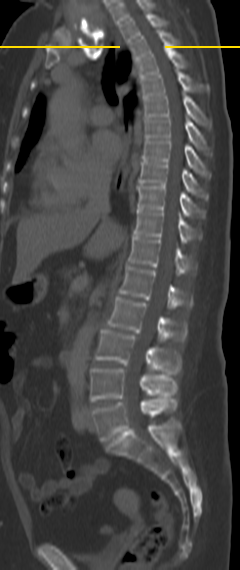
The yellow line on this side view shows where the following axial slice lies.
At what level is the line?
The line runs through the body of T3.
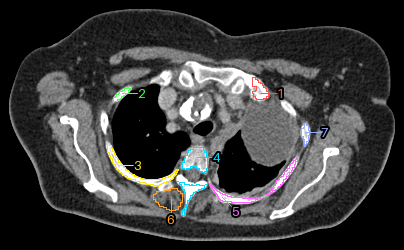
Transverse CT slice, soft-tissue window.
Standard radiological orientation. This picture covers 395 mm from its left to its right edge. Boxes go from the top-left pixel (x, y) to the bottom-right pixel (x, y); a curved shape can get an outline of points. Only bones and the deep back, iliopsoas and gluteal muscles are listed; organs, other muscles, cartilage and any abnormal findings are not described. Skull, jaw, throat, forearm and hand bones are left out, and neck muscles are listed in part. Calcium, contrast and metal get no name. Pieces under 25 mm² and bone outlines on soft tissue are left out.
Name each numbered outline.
1: left 1st rib
2: right 2nd rib
3: right 4th rib
4: T3 vertebra
5: left 4th rib
6: right deep back muscles
7: left 3rd rib
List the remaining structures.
Part of T4: (159, 182) to (172, 191) and (176, 175) to (187, 183)
Left 2nd rib: (281, 102) to (295, 115)
Right 1st rib: (150, 71) to (169, 84)
Right 3rd rib: (101, 113) to (108, 133)
Sternum: (187, 63) to (242, 85)
Left clavicle: (230, 80) to (244, 93)
Right clavicle: (178, 70) to (193, 86)
Left scapula: outline (328, 147) (335, 147) (338, 152) (327, 158) (321, 177) (295, 199) (291, 213) (271, 217) (274, 210) (286, 207) (302, 188) (318, 176) (323, 165) (323, 152)
Right scapula: outline (63, 116) (77, 121) (77, 144) (94, 176) (116, 192) (116, 199) (103, 191) (90, 191) (85, 187) (84, 183) (90, 177) (89, 167) (74, 145) (73, 128) (61, 122)
Left deep back muscles: (192, 193) to (222, 213)